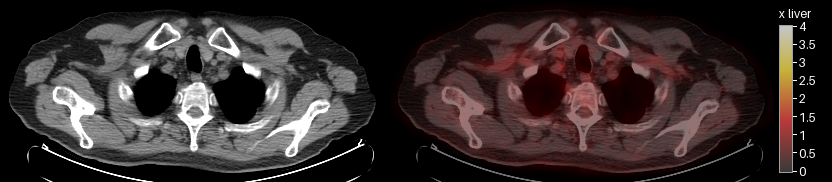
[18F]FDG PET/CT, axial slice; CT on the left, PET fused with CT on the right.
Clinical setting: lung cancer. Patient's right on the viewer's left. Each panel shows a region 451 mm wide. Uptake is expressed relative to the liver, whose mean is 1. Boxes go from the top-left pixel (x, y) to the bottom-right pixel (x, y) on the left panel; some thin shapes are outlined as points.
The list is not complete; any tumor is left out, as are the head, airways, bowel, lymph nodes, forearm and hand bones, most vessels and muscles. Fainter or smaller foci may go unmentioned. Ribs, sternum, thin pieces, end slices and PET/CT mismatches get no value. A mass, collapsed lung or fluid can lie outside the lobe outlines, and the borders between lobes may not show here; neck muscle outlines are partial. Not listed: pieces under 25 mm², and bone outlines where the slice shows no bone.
The slice passes through the thoracic inlet.
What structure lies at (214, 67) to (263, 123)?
Upper lobe of the left lung, about 0.2 x liver.
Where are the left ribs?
At (244, 63) to (259, 77) and (266, 84) to (278, 103) and (210, 95) to (214, 103) and (232, 120) to (265, 131).
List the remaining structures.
Right ribs: (135, 66) to (146, 77) and (119, 85) to (132, 100) and (176, 93) to (181, 102) and (142, 120) to (148, 124)
Right paraspinal muscles: (162, 119) to (188, 144); about 0.4 x liver
Left lobe of the thyroid: (194, 41) to (213, 61)
Left scapula: outline (317, 100) (326, 100) (329, 107) (314, 116) (295, 154) (287, 155) (285, 152) (294, 133) (289, 129) (275, 131) (299, 118); about 0.3 x liver
Left clavicle: (209, 28) to (240, 56); about 0.3 x liver
Vertebrae (parts of two levels): (184, 83) to (205, 91) and (177, 92) to (211, 150); about 0.6 x liver
Right scapula: (53, 86) to (96, 147); about 0.5 x liver
Upper lobe of the right lung: (135, 70) to (175, 114); about 0.3 x liver
Right clavicle: (144, 24) to (179, 51); about 0.3 x liver
Right lobe of the thyroid: (176, 39) to (193, 57)
Left paraspinal muscles: (199, 123) to (223, 147); about 0.3 x liver